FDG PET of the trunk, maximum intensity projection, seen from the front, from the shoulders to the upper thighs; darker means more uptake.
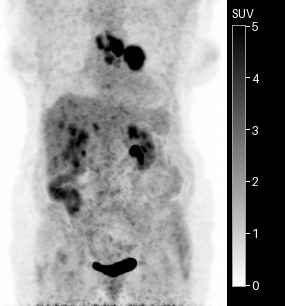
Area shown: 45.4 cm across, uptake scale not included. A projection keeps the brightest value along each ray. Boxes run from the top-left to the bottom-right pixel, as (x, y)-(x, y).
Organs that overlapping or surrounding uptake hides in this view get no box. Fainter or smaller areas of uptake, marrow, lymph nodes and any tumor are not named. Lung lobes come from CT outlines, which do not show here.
[{"structure": "liver", "location": "(41, 92)-(147, 185)", "uptake": "projected value about SUV 2.6"}, {"structure": "spleen", "location": "(135, 104)-(170, 137)", "uptake": "projected value about SUV 2.0"}, {"structure": "left kidney", "location": "(121, 118)-(158, 177)", "uptake": "peak over SUV 5, where the scale ends"}, {"structure": "right kidney", "location": "(59, 124)-(92, 180)", "uptake": "peak over SUV 5, where the scale ends"}, {"structure": "urinary bladder", "location": "(91, 256)-(137, 279)", "uptake": "peak over SUV 5, where the scale ends"}]
An area of increased uptake lies in the chest, covering (94, 29)-(145, 72); peak over SUV 5, where the scale ends. Focal uptake over the liver, at (68, 128)-(76, 137): peak over SUV 5, where the scale ends. A focus of increased uptake lies over the liver, at (79, 131)-(83, 133); peak SUV 4.7 in this picture.
Further areas of uptake project over the abdomen or pelvis at (49, 185)-(78, 201) and (69, 202)-(78, 213); brightest of these: peak over SUV 5, where the scale ends.